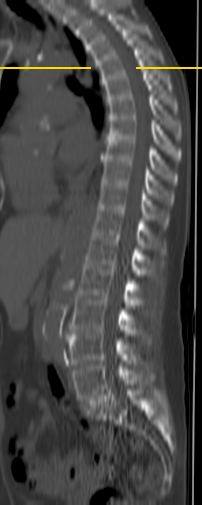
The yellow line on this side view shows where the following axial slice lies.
The line runs through the body of T5.
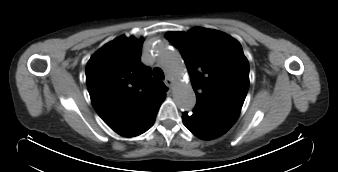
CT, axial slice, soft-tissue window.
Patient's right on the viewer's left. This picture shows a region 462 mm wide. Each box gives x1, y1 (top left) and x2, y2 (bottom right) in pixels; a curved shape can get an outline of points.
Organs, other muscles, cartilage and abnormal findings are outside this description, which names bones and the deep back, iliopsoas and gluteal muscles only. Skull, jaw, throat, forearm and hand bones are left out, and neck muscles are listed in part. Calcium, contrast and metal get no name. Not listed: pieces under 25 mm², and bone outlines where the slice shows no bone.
Anatomy:
- T5: x1=158 y1=100 x2=179 y2=121 and x1=158 y1=128 x2=173 y2=144
- Part of T6: x1=181 y1=133 x2=190 y2=140 and x1=172 y1=126 x2=178 y2=130 and x1=147 y1=135 x2=153 y2=139 and x1=158 y1=126 x2=163 y2=129
- Left rib 3: x1=233 y1=35 x2=241 y2=41
- Left rib 4: x1=244 y1=51 x2=251 y2=60
- Left rib 5: x1=249 y1=71 x2=253 y2=83
- Left rib 6: x1=241 y1=95 x2=249 y2=114 and x1=179 y1=120 x2=191 y2=136
- Right rib 3: x1=82 y1=55 x2=88 y2=64
- Right rib 4: x1=80 y1=73 x2=84 y2=82
- Right rib 5: x1=84 y1=91 x2=90 y2=103
- Right rib 6: outline 96,116 122,138 132,138 144,134 157,121 157,125 149,135 141,139 118,139 104,130 97,121
- Sternum: x1=143 y1=22 x2=181 y2=34
- Left humerus: x1=285 y1=56 x2=302 y2=74
- Right humerus: x1=27 y1=54 x2=50 y2=75
- Left scapula: outline 259,110 262,112 262,117 257,124 232,144
- Right scapula: outline 61,98 71,98 84,120 96,133 106,137 106,140 99,138 73,109 68,109 63,104
- Left paraspinal muscles: x1=172 y1=136 x2=190 y2=148
- Right paraspinal muscles: x1=147 y1=134 x2=164 y2=147